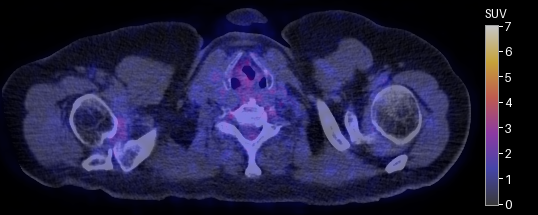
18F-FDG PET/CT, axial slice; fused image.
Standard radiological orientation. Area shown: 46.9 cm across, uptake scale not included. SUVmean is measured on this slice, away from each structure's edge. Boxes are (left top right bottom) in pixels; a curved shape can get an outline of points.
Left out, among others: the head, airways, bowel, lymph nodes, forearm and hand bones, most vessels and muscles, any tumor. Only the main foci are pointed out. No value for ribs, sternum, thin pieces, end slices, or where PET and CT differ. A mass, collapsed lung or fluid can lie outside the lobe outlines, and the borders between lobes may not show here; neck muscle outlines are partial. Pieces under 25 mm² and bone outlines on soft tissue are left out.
The slice passes through the lower neck.
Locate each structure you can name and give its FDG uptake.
The left deep back muscles (part) are at (258 141 288 171), SUVmean 0.8. The right deep back muscles (part) are at (206 138 240 168), SUVmean 1.0. The left clavicle is at outline 317,99 323,102 340,132 351,144 350,149 340,150 328,138 317,108, SUVmean 0.8. The right clavicle is at (114 129 156 170), SUVmean 1.1. The left humerus is at (370 85 421 144), SUVmean 0.5. Right humerus (70 94 117 149): SUVmean 0.7. Left scapula (345 113 383 146) and (386 155 406 172): SUVmean 1.0. The right scapula is at (83 144 113 170), SUVmean 0.9. The cervical vertebrae (parts of two levels) are at (220 100 262 122) and outline 264,113 266,123 287,121 288,125 280,126 260,143 253,158 259,174 248,176 248,150 236,135 215,126 218,123 231,124 243,138 253,141 263,129 262,123 255,125 255,122, SUVmean 1.5.